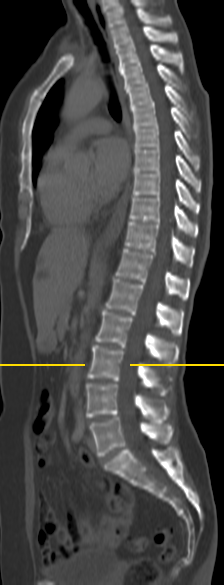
Sagittal CT along the spine; the yellow line, broken over the vertebra, marks the level of the next picture.
The line runs through the body of L3.
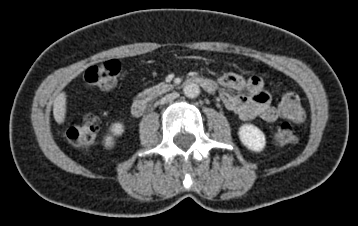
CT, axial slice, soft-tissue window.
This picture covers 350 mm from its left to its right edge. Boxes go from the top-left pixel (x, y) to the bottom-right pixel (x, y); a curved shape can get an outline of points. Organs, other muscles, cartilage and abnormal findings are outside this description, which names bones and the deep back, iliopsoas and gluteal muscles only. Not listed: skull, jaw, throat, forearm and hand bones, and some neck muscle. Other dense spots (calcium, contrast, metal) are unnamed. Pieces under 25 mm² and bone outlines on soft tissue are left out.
Part of L2: (183, 175) to (190, 186) and (194, 152) to (201, 158). L3 vertebra: outline (177, 102) (196, 107) (204, 134) (231, 148) (212, 146) (205, 154) (194, 148) (187, 157) (176, 151) (170, 155) (146, 152) (162, 143) (165, 135) (163, 113). The left deep back muscles are at (195, 152) to (250, 195). Right deep back muscles: (122, 158) to (182, 197). Left psoas at (205, 109) to (230, 138). Right psoas: (140, 113) to (157, 145).